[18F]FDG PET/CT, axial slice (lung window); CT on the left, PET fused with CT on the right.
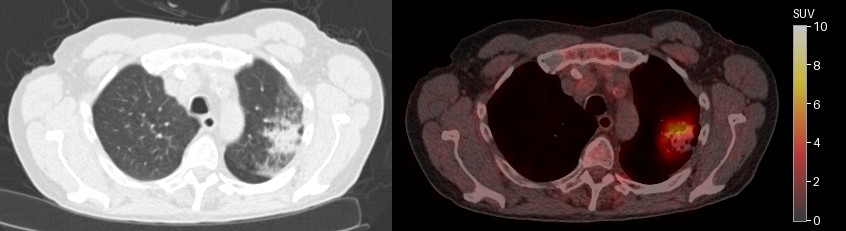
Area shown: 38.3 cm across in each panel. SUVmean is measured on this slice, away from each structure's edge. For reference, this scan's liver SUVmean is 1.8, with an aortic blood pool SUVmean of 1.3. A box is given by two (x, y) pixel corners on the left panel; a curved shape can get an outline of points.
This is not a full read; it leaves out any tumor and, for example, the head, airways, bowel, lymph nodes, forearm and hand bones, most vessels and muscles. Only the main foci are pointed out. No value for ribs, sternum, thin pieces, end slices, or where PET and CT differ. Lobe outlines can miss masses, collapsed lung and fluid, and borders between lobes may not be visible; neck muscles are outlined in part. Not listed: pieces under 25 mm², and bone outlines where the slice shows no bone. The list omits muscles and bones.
Thoracic level.
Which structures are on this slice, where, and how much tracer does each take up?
Outlined structures:
- Lower lobe of the left lung: (225, 163)-(270, 184)
- Upper lobe of the left lung: (224, 58)-(302, 174) and (299, 125)-(303, 134); mean SUV 0.5, well below the liver
- Upper lobe of the right lung: (93, 65)-(200, 181); mean SUV 0.4, well below the liver
- Aorta: (225, 115)-(238, 130)
There is a focus of increased uptake in the left lung field, in or next to the upper lobe of the left lung (SUV up to 6.2 here), at (263, 116)-(298, 158).